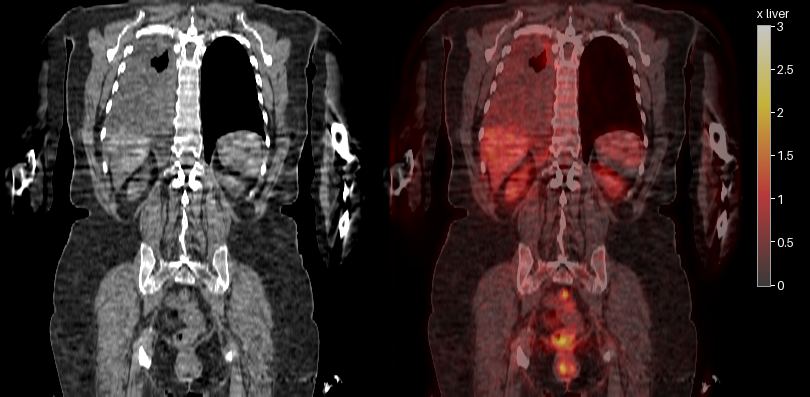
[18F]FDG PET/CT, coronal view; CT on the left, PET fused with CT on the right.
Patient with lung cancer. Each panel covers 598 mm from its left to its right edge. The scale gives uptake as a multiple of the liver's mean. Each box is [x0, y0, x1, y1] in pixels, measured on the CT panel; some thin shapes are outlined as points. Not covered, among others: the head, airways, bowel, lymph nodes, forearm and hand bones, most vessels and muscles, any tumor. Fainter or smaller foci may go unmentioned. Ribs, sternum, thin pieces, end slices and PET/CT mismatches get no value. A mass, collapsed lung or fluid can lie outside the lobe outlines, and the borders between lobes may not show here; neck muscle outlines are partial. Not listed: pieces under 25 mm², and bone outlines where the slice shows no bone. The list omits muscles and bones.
The plane lies in the back part of the trunk.
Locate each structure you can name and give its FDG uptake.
[{"structure": "left kidney", "location": "[220, 175, 242, 193]"}, {"structure": "right kidney", "location": "[128, 172, 147, 196]"}, {"structure": "liver", "location": "[108, 131, 148, 187]", "uptake": "mean uptake on this slice 1.1 times the whole liver's mean"}, {"structure": "left lower lobe", "location": "[201, 47, 263, 162]", "uptake": "mean uptake 0.2 times the liver's"}, {"structure": "left upper lobe", "location": "[213, 38, 249, 62]"}, {"structure": "spleen", "location": "[217, 131, 261, 174]", "uptake": "mean uptake 0.6 times the liver's"}]